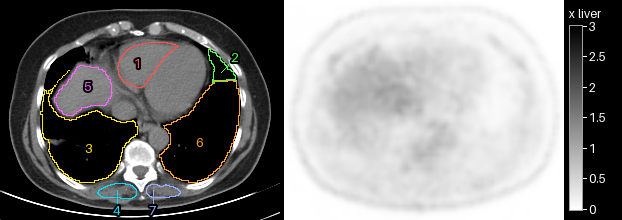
18F-FDG PET/CT, axial slice; left: CT; right: PET, darker meaning more uptake.
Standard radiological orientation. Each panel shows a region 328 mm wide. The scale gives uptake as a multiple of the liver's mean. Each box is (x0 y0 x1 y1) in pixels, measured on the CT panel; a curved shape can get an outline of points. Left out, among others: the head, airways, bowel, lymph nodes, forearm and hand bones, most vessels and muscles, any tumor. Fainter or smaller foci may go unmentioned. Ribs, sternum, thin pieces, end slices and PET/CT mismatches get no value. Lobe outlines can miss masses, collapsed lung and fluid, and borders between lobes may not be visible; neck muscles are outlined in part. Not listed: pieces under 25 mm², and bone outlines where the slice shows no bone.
Lower chest and upper abdomen.
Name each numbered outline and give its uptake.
1: right ventricle, mean uptake 0.6 times the liver's
2: left upper lobe
3: right lower lobe, mean uptake 0.4 times the liver's
4: right deep back muscles, mean uptake 0.3 times the liver's
5: liver, mean uptake on this slice 0.9 times the whole liver's mean
6: left lower lobe, mean uptake 0.2 times the liver's
7: left deep back muscles, mean uptake 0.4 times the liver's
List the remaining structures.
Right middle lobe: outline 80,47 88,56 84,60 76,61 47,92 44,88 50,66 67,52
Myocardium: outline 182,45 193,47 202,55 206,66 205,79 187,109 176,115 160,115 148,103 145,86 162,61
Right atrium: (117 82 136 101)
Left ventricle: (154 51 199 106); mean uptake 0.4 times the liver's
Aorta: (149 128 169 150); mean uptake 0.7 times the liver's
Inferior vena cava: (112 102 135 120); mean uptake 0.8 times the liver's
Sternum: (134 31 140 34)
Vertebrae (parts of two levels): (125 140 155 177) and (124 175 156 190)
Right ribs: (43 56 54 70) and (37 88 42 107) and (37 129 44 148) and (115 162 124 175) and (58 173 86 189)
Left ribs: (202 40 217 51) and (230 61 241 76) and (240 90 244 107) and (231 129 240 152) and (185 179 212 189)